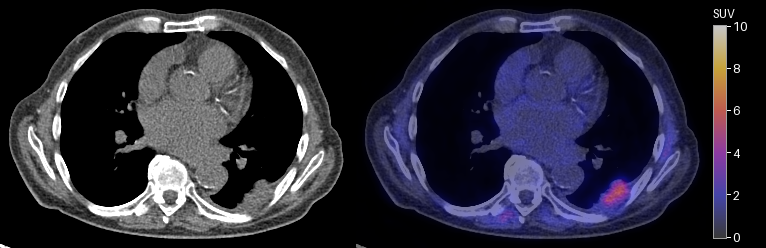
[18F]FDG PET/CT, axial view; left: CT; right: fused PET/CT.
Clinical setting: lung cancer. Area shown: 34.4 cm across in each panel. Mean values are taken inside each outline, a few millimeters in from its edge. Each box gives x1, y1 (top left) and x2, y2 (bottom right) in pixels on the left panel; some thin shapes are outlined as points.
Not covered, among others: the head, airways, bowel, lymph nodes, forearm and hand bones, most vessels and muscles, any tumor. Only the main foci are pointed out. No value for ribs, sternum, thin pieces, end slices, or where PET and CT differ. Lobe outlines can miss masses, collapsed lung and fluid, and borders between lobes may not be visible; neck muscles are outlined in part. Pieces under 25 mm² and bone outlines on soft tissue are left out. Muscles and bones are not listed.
Chest.
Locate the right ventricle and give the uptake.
At x1=187 y1=43 x2=237 y2=82; mean SUV 1.0.
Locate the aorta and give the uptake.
At x1=169 y1=72 x2=203 y2=99 and x1=196 y1=162 x2=226 y2=190; mean SUV 1.2.
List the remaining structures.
Lower lobe of the right lung: x1=61 y1=129 x2=152 y2=205 and x1=124 y1=122 x2=141 y2=137; mean SUV 0.3
Upper lobe of the right lung: x1=95 y1=32 x2=184 y2=54 and x1=61 y1=129 x2=75 y2=141
Middle lobe of the right lung: x1=61 y1=49 x2=154 y2=134; mean SUV 0.3
Lower lobe of the left lung: x1=215 y1=134 x2=298 y2=206 and x1=230 y1=153 x2=237 y2=161; mean SUV 0.5
Left atrium: x1=145 y1=102 x2=223 y2=153; mean SUV 1.2
Heart muscle: x1=216 y1=82 x2=241 y2=99
Right atrium: x1=138 y1=52 x2=169 y2=97; mean SUV 1.5
Upper lobe of the left lung: x1=210 y1=32 x2=301 y2=142; mean SUV 0.3
A focus of increased uptake lies in the chest, left of the midline, next to a left rib and the lower lobe of the left lung, at x1=245 y1=179 x2=274 y2=207; SUV up to 5.7 here. Focal uptake in the right paraspinal muscles, at x1=144 y1=211 x2=156 y2=221: SUV up to 3.0 here.